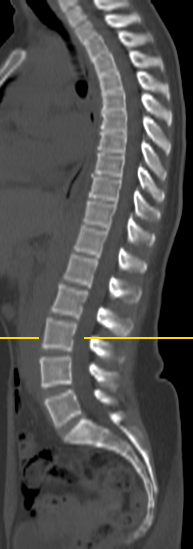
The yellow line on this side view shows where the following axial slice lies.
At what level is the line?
The slice is at L3.
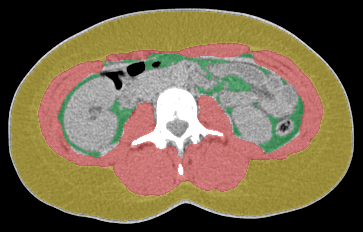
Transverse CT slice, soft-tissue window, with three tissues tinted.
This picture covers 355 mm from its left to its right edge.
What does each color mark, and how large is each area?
Yellow: subcutaneous fat, 248 cm²
Red: skeletal muscle, 140 cm²
Green: visceral fat, 29 cm²